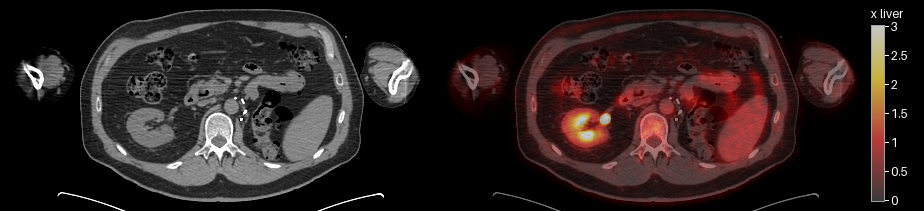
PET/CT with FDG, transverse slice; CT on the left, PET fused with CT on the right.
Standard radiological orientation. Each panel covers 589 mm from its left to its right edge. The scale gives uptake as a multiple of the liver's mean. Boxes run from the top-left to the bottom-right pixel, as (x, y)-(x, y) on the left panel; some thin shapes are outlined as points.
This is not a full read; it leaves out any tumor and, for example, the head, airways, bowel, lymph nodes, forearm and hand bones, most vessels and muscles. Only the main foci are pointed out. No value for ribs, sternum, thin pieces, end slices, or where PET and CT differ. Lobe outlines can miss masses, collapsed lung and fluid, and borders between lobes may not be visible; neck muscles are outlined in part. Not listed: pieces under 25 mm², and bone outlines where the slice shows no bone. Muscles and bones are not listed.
Abdominal level.
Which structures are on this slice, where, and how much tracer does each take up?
| Structure | Location | Uptake |
|---|---|---|
| right kidney | (126, 108)-(173, 147) | mean uptake 1.7 times the liver's |
| pancreas | (200, 80)-(226, 94) | mean uptake 0.5 times the liver's |
| spleen | (281, 94)-(331, 161) | mean uptake 0.8 times the liver's |
| aorta | (224, 99)-(238, 114) | mean uptake 0.8 times the liver's |
| inferior vena cava | (199, 99)-(211, 106) | - |
On PET there is increased uptake at (139, 114)-(152, 127), (143, 131)-(159, 140) and (165, 114)-(175, 124), in or next to the right kidney (brightest of these: peak over 3 x liver, where the scale ends).